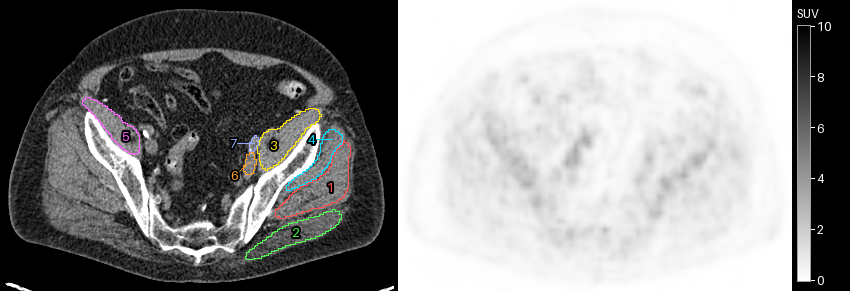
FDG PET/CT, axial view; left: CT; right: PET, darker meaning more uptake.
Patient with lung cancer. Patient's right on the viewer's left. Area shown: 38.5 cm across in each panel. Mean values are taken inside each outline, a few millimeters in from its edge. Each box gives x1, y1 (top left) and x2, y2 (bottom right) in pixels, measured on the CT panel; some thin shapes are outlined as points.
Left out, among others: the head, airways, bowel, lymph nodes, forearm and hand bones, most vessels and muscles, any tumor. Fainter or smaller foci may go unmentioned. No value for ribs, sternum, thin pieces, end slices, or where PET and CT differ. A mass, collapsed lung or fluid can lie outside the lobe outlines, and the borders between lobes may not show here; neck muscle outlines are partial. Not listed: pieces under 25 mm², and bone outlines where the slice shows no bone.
Pelvic level.
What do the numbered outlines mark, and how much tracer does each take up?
1: left gluteus medius, mean SUV 1.0
2: left gluteus maximus, mean SUV 0.6
3: left iliopsoas muscle, mean SUV 1.1
4: left gluteus minimus, mean SUV 1.1
5: right iliopsoas muscle, mean SUV 1.0
6: left external iliac vein
7: left external iliac artery
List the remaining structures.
Right external iliac artery: x1=143 y1=125 x2=153 y2=136
Right external iliac vein: x1=145 y1=137 x2=158 y2=153
Left paraspinal muscles: x1=214 y1=252 x2=222 y2=258
Right gluteus maximus: outline 46,189 138,232 150,249 148,255 134,256 113,245 58,227 45,210 43,194; mean SUV 0.7
Right gluteus medius: x1=48 y1=123 x2=122 y2=208; mean SUV 1.0
Right gluteus minimus: outline 69,114 76,115 81,122 85,144 110,172 113,181 102,181 78,156 66,127 65,119; mean SUV 1.1
Left iliac bone: outline 317,123 319,139 315,158 305,170 282,186 258,230 245,242 255,185 265,172 284,160 306,131; mean SUV 2.0
Right iliac bone: outline 86,112 93,115 115,145 138,160 148,194 147,230 143,231 135,219 112,172 89,148 85,133; mean SUV 2.0
Sacrum: x1=149 y1=191 x2=250 y2=262; mean SUV 1.2